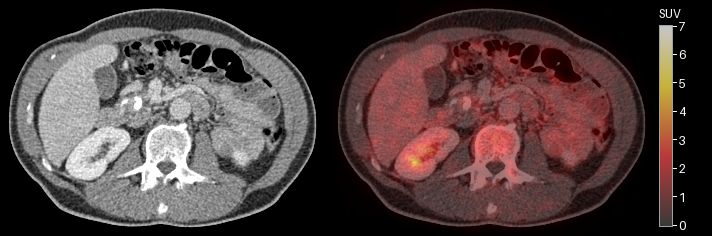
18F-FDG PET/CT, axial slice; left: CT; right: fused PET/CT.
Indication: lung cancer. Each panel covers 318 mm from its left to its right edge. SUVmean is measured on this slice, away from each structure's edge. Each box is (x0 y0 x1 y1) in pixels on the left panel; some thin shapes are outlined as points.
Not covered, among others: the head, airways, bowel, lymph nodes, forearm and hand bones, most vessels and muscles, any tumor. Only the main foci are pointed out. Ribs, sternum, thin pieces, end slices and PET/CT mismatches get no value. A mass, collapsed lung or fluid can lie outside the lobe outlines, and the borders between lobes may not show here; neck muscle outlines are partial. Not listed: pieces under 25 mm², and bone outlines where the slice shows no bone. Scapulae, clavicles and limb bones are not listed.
Abdominal level.
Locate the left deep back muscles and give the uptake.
At (169 182 237 218); SUVmean 0.6.
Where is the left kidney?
At (232 152 248 164).
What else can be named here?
Right psoas: (117 141 140 171); SUVmean 0.6
Right deep back muscles: (89 181 157 217); SUVmean 0.5
Left psoas: (192 133 217 172); SUVmean 0.6
Vertebrae (parts of two levels): (121 126 204 189) and (150 177 155 185) and (159 204 166 211); SUVmean 2.0
Right kidney: (66 127 129 178); SUVmean 2.1
Inferior vena cava: (129 110 149 126); SUVmean 0.6
Aorta: (169 98 191 118); SUVmean 1.2
Gallbladder: (93 65 116 97); SUVmean 0.7
Liver: (38 44 117 164); SUVmean 1.3
Right ribs: (27 104 31 114) and (43 158 49 169)